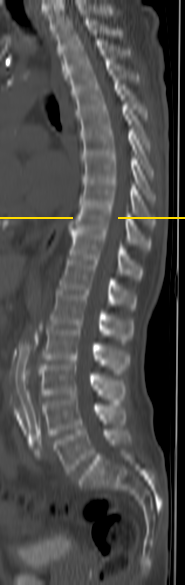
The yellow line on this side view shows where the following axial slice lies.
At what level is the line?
The slice is at T10.
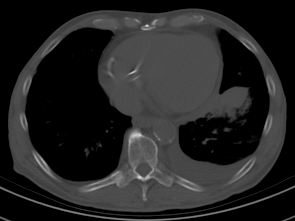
CT, axial slice, bone window.
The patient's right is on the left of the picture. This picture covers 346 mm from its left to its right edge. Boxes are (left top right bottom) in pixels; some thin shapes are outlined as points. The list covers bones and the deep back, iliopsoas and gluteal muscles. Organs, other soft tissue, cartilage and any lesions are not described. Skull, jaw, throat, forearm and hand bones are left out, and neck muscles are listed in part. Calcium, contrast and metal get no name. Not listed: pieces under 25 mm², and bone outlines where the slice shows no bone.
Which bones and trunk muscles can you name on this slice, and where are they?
On this slice:
Part of T9: (142 185 146 200)
T10 vertebra: (117 133 171 187)
Left 6th rib: (241 38 256 52)
Left 7th rib: (266 76 274 95)
Left 8th rib: (263 115 271 134)
Left 9th rib: (228 158 255 184)
Left 10th rib: (176 176 206 191)
Right 6th rib: (41 39 58 56)
Right 7th rib: (23 76 31 95)
Right 8th rib: (20 113 27 130)
Right 9th rib: (33 152 55 179)
Right 10th rib: outline 118,171 121,171 122,174 115,182 83,192 82,188 85,185 108,178
Sternum: (141 23 154 30)
Left deep back muscles: (148 184 190 202)
Right deep back muscles: (100 184 140 202)